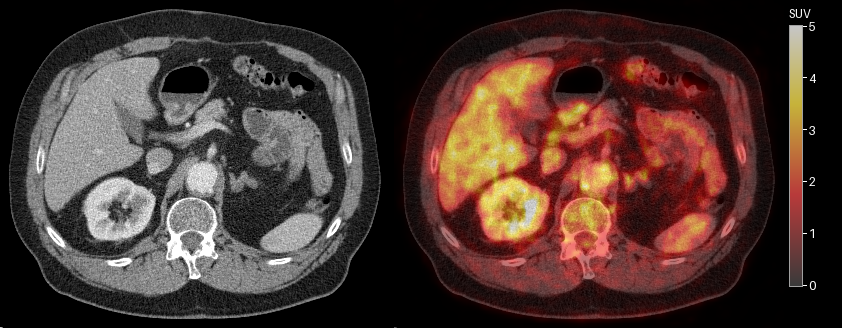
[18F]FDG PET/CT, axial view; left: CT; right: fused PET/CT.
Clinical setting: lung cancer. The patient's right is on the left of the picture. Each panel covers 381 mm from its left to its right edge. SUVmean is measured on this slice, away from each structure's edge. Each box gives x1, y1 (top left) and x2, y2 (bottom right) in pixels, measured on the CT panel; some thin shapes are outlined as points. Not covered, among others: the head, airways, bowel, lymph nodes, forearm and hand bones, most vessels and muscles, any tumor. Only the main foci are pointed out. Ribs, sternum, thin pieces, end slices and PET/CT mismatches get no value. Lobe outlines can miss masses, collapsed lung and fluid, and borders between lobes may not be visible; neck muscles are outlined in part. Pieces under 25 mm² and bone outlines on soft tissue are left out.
Abdomen.
Left adrenal gland: x1=230 y1=171 x2=257 y2=190. The gallbladder is at x1=116 y1=103 x2=141 y2=135. The right kidney is at x1=84 y1=177 x2=155 y2=239, SUVmean about 3.6, above the liver. Liver, x1=44 y1=57 x2=158 y2=210, SUVmean about 3.0. Pancreas x1=195 y1=99 x2=226 y2=124: SUVmean about 1.5, below the liver. The spleen is at x1=261 y1=214 x2=321 y2=252, SUVmean about 2.2, below the liver. The stomach is at x1=159 y1=63 x2=214 y2=115, SUVmean about 0.5, well below the liver. The aorta is at x1=187 y1=162 x2=218 y2=193, SUVmean about 2.9, similar to the liver. Inferior vena cava, x1=145 y1=148 x2=172 y2=173, SUVmean about 2.7, similar to the liver. Portal and splenic vein, x1=170 y1=120 x2=228 y2=139, SUVmean about 2.0, below the liver. The left deep back muscles are at x1=202 y1=251 x2=281 y2=290, SUVmean about 0.9. The right deep back muscles are at x1=85 y1=254 x2=184 y2=292, SUVmean about 0.9. The vertebrae (parts of two levels) are at x1=165 y1=197 x2=217 y2=259 and outline 178,248 181,251 188,251 190,256 194,256 196,251 201,251 202,248 208,251 208,255 199,255 194,259 195,269 200,273 200,276 190,278 189,265 184,257 175,256, SUVmean about 2.8. Right ribs: x1=36 y1=147 x2=43 y2=170 and x1=47 y1=227 x2=63 y2=246 and x1=107 y1=259 x2=129 y2=266. Left ribs at x1=342 y1=142 x2=351 y2=162 and x1=327 y1=217 x2=340 y2=235 and x1=269 y1=257 x2=291 y2=263.
Increased uptake in or close to the right kidney lies at x1=116 y1=222 x2=124 y2=231 and x1=127 y1=199 x2=142 y2=225; highest among them: peak over SUV 5, where the scale ends.